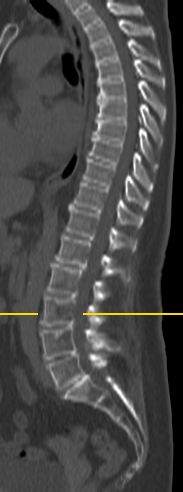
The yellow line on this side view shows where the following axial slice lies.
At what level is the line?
The line runs through the body of L3.
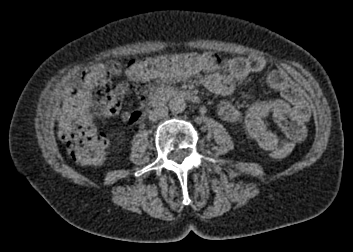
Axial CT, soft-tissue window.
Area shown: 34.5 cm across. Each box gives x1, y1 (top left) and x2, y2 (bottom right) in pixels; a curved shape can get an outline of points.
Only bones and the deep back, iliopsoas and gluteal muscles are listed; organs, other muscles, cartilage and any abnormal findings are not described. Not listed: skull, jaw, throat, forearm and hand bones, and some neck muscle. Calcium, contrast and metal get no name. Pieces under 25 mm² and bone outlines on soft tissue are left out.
| Structure | Location |
|---|---|
| L3 | outline 168,120 187,121 198,137 193,147 173,148 166,154 167,160 177,164 193,152 201,155 196,158 196,165 186,172 189,204 183,204 179,177 170,168 162,167 159,171 153,168 136,174 159,156 157,128 |
| left paraspinal muscles | x1=191 y1=166 x2=250 y2=214 |
| right paraspinal muscles | x1=114 y1=175 x2=179 y2=217 |
| left psoas muscle | x1=203 y1=120 x2=230 y2=154 |
| right psoas muscle | x1=130 y1=131 x2=150 y2=162 |